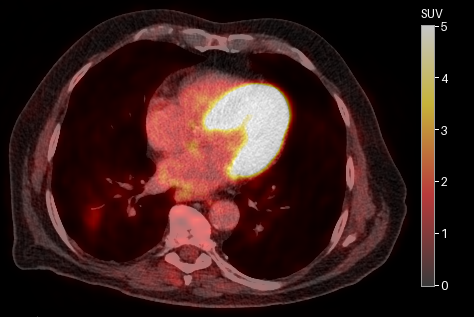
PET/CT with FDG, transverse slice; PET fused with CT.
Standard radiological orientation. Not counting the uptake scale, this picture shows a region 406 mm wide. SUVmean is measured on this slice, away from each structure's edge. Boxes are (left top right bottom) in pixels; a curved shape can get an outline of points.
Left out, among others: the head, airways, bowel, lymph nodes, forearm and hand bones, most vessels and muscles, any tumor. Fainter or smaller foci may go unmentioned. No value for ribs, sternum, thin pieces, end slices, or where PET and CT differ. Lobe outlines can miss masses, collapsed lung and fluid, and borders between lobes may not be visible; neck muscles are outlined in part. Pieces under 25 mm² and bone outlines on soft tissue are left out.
The slice passes through the chest.
Structures:
Lower lobe of the left lung: (224 148 345 278); mean SUV 0.4
Lower lobe of the right lung: (52 152 174 261); mean SUV 0.5
Middle lobe of the right lung: (55 41 202 159); mean SUV 0.3
Upper lobe of the left lung: (252 54 345 170); mean SUV 0.3
Heart muscle: outline 258,85 277,86 285,92 291,103 291,122 283,144 271,161 258,170 246,171 241,165 262,151 275,133 279,119 275,98 271,94 258,94 228,122 209,117 236,95; above the display maximum of SUV 5
Left atrium: (159 142 240 191); mean SUV 1.8
Right atrium: (142 94 192 151); mean SUV 1.7
Left ventricle: (204 94 278 164); above the display maximum of SUV 5
Right ventricle: (179 69 257 119); mean SUV 2.0
Aorta: (209 200 238 230); mean SUV 1.4
Left paraspinal muscles: (193 271 235 293); mean SUV 0.8
Right paraspinal muscles: (133 265 180 287); mean SUV 1.0
Left scapula: (344 235 354 244)
Sternum: (198 33 230 51)
Vertebrae (parts of three levels): (170 210 209 248) and (169 252 177 258) and (198 254 209 261) and (166 255 211 271) and (184 275 191 284); mean SUV 1.2
Right ribs: (69 65 89 90) and (49 125 58 161) and outline 47,192 52,195 61,227 74,251 61,238 53,225 47,207 and (161 240 169 253)
Left ribs: (306 61 312 70) and (335 95 348 125) and (346 158 352 190) and (327 211 346 253) and outline 211,243 223,260 250,279 280,284 274,288 256,288 231,279 211,257 208,250